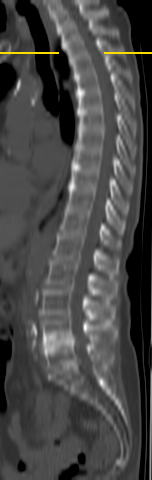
The yellow line on this side view shows where the following axial slice lies.
Level: T3.
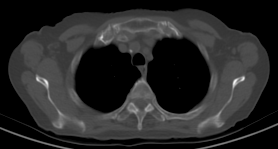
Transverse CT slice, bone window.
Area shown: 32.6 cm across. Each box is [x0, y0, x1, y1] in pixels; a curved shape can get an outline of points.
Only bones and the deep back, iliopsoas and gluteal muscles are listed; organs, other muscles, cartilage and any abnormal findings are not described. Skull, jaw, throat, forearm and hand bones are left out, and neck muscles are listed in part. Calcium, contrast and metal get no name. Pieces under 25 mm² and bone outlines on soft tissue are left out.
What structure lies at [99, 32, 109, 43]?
Right 1st rib.
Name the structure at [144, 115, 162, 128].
Left deep back muscles.
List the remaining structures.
Right 4th rib: [102, 98, 128, 117]
Left 2nd rib: [199, 45, 208, 60]
Right scapula: outline 37,75 48,81 49,94 56,106 63,113 81,120 84,128 67,119 61,127 53,123 57,118 57,111 48,98 46,88 36,80
Right clavicle: [116, 33, 126, 40]
Sternum: [119, 18, 160, 32]
Left 4th rib: outline 153,97 155,97 157,104 161,108 173,114 185,114 201,106 203,107 191,118 166,117 154,106
Left 3rd rib: [210, 76, 215, 90]
Left 1st rib: [171, 27, 179, 36]
Right 3rd rib: [70, 90, 79, 105]
Right deep back muscles: [119, 115, 136, 127]
Part of T4: [118, 103, 136, 119] and [153, 112, 163, 120] and [145, 104, 152, 110]
Left scapula: outline 239,76 244,76 244,79 234,87 229,102 221,112 223,123 220,126 208,123 198,129 200,122 214,115 226,103 231,94 232,81
T3 vertebra: [130, 79, 152, 98] and [131, 109, 150, 129]
Right 2nd rib: [71, 53, 80, 72]